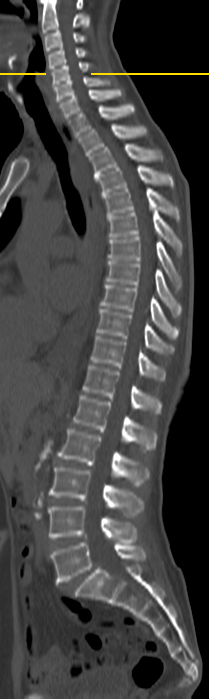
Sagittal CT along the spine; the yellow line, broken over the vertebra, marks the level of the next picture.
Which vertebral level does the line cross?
The line crosses the C5 vertebral body.
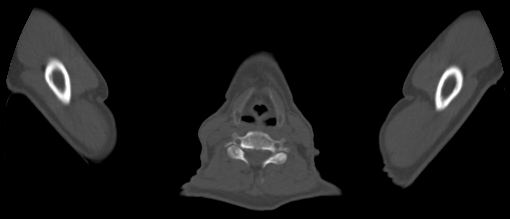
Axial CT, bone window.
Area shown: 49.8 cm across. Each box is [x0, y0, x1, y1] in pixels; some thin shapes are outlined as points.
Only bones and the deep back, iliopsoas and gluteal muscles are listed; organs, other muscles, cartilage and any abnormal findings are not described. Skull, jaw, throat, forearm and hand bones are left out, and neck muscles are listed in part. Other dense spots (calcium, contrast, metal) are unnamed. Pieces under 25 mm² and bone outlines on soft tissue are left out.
C5: [226, 132, 288, 166] and [228, 147, 248, 165]. Part of C6: [231, 146, 242, 154]. The left humerus is at [434, 64, 462, 111]. Right humerus at [45, 57, 71, 105]. The left paraspinal muscles (part) are at [268, 175, 273, 181].